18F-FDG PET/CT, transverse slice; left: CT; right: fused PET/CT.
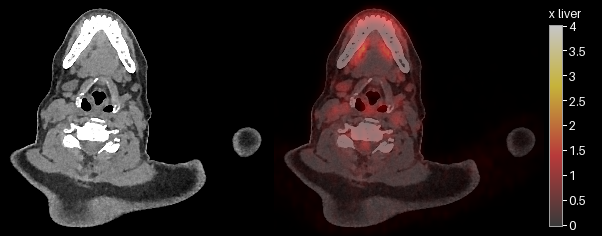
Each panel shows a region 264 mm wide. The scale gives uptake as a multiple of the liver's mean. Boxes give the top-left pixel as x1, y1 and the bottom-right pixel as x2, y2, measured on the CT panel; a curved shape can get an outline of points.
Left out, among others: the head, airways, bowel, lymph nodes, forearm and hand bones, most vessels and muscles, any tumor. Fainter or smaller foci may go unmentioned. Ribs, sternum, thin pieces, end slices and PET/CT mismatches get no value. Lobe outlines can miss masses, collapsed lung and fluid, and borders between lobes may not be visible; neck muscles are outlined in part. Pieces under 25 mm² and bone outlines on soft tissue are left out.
Level of the middle cervical spine.
The left deep back muscles (part) are at x1=95 y1=159 x2=111 y2=173. Right deep back muscles (part): x1=63 y1=161 x2=73 y2=167. The cervical vertebrae (parts of two levels) are at x1=78 y1=123 x2=120 y2=142 and x1=64 y1=126 x2=74 y2=132 and x1=64 y1=135 x2=78 y2=146 and x1=105 y1=143 x2=115 y2=146 and x1=102 y1=144 x2=118 y2=152, mean uptake 0.5 times the liver's.
Focal uptake at the level of the middle of the neck, over 4 cm in front of the spine, near the midline, at x1=82 y1=43 x2=92 y2=58: peak uptake 1.9 times the liver's mean. There is a focus of increased uptake at the level of the middle of the neck, over 4 cm in front of the spine (peak uptake 1.7 times the liver's mean), at x1=108 y1=45 x2=115 y2=56.